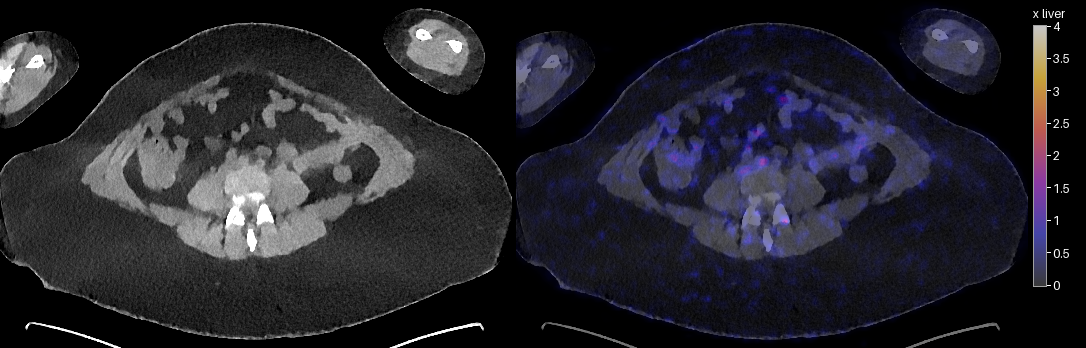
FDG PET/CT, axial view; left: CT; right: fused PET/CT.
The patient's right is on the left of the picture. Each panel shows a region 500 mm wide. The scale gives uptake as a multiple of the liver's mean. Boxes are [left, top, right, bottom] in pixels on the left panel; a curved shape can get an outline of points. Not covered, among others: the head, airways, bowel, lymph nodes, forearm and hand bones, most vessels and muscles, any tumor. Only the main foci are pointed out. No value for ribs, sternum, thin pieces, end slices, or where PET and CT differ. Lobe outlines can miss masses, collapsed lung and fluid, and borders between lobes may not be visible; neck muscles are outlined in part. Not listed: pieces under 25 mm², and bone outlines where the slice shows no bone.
Abdominal level.
Structures:
Left common iliac artery: [257, 159, 265, 166]
Right common iliac artery: [237, 156, 248, 163]
Right common iliac vein: [220, 161, 233, 173]
Left paraspinal muscles: [258, 214, 322, 255]; about 0.2 x liver
Right paraspinal muscles: [180, 222, 245, 258]; about 0.2 x liver
Left psoas muscle: [272, 167, 305, 204]; about 0.2 x liver
Right psoas muscle: [189, 173, 222, 210]; about 0.2 x liver
Vertebrae (parts of two levels): [232, 192, 264, 203] and [259, 204, 272, 223] and [226, 206, 237, 228] and [258, 212, 266, 223] and [233, 213, 243, 225] and [247, 230, 255, 249]